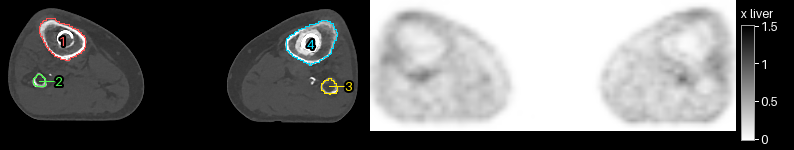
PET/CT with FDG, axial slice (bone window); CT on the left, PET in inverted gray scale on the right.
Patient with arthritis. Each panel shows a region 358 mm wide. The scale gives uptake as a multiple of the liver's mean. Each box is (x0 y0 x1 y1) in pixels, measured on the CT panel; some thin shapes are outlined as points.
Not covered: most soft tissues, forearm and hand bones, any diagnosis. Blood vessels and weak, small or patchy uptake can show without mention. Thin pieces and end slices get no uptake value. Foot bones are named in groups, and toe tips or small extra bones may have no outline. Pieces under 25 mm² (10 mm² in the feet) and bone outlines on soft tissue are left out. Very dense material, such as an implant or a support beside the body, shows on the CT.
Lower legs.
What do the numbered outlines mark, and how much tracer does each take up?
1: right tibia, mean uptake 0.2 times the liver's
2: right fibula
3: left fibula
4: left tibia, mean uptake 0.2 times the liver's